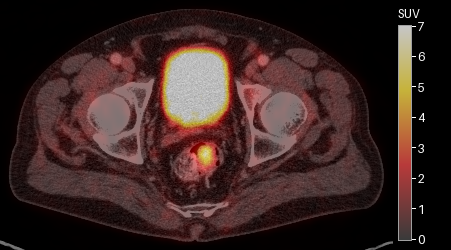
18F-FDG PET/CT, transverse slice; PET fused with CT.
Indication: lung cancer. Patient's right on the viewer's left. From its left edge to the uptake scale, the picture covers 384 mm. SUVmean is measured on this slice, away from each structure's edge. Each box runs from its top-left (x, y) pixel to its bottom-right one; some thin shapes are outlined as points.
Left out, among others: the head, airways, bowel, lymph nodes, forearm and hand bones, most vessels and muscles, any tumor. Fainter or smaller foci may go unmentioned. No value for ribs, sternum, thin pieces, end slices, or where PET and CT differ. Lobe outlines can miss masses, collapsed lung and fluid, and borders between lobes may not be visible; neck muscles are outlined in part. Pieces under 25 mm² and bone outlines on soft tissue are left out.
The slice passes through the pelvis.
The urinary bladder is at (163, 45) to (228, 126), peak over SUV 7, where the scale ends. Left femoral artery at (258, 54) to (268, 65). Right external iliac or femoral artery: (110, 53) to (121, 64). The left external iliac or femoral vein is at (245, 60) to (258, 75). The right external iliac or femoral vein is at (121, 57) to (135, 72). Left gluteus maximus, outline (350, 156) (358, 157) (365, 168) (365, 179) (354, 189) (286, 199) (248, 221) (222, 222) (219, 219) (219, 214) (244, 191) (262, 180) (329, 168), SUVmean about 0.5. Right gluteus maximus, outline (39, 162) (62, 170) (111, 174) (131, 180) (148, 191) (174, 218) (171, 224) (156, 224) (109, 199) (39, 189) (30, 176) (33, 166), SUVmean about 0.5. The left gluteus medius is at (315, 117) to (343, 162), SUVmean about 0.7. Right gluteus medius, (38, 114) to (72, 161), SUVmean about 0.8. Left gluteus minimus at outline (324, 100) (326, 102) (325, 127) (308, 147) (304, 147) (302, 143) (321, 113). Right gluteus minimus at (62, 119) to (91, 150). Left iliopsoas (261, 59) to (301, 85): SUVmean about 0.8. Right iliopsoas, (79, 59) to (117, 84), SUVmean about 0.8. Left ilium, acetabulum and superior pubic ramus (236, 80) to (295, 165): SUVmean about 0.8. The right hip bone around the acetabulum is at (96, 79) to (154, 164), SUVmean about 0.6. Sacrum at (167, 202) to (227, 216). Left femur (260, 91) to (307, 136): SUVmean about 0.5. Right femur, (86, 92) to (129, 134), SUVmean about 0.5.
There is increased uptake outside the named organs at (199, 147) to (210, 163) (peak SUV 6.5 in this picture).